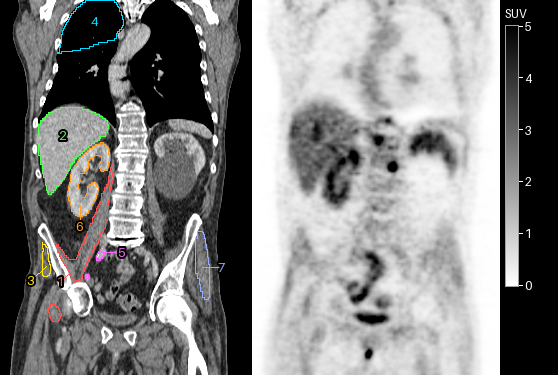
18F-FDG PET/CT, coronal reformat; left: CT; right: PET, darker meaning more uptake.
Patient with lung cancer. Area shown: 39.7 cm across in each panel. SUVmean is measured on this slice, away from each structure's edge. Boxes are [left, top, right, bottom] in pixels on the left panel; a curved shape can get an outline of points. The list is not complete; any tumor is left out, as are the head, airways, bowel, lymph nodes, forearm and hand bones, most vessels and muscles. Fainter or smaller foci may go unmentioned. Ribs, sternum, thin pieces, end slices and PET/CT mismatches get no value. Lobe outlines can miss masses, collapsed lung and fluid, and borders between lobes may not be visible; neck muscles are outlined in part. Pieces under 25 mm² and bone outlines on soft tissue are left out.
The plane lies in the back part of the trunk.
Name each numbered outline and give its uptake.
1: right iliopsoas, SUVmean 1.1
2: liver, SUVmean 3.0 outside the focus
3: right gluteus minimus, SUVmean 1.7
4: right upper lobe, SUVmean 0.4
5: right iliac artery
6: right kidney, SUVmean 3.4
7: left gluteus medius, SUVmean 1.7
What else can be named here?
Urinary bladder: [100, 311, 135, 325]; peak above SUV 5, the top of the scale
Left kidney: [153, 133, 204, 171]; SUVmean 3.8
Left lower lobe: [131, 41, 212, 132]; SUVmean 0.6
Right lower lobe: [38, 39, 117, 125]; SUVmean 0.6
Left upper lobe: [142, 0, 199, 61]; SUVmean 0.5
Spleen: [169, 120, 211, 138]; SUVmean 1.4
Aorta: [108, 24, 150, 96]; SUVmean 2.0
Left iliac artery: [151, 259, 157, 275]
Left iliac vein: [136, 246, 147, 254] and [147, 266, 152, 280]
Right iliac vein: [99, 236, 107, 246]
Right external iliac vein: [87, 277, 92, 286]
Right gluteus medius: [38, 253, 39, 261]
Left gluteus minimus: [184, 253, 201, 303]; SUVmean 1.5
Left psoas: [147, 157, 161, 239]; SUVmean 0.8
Left iliopsoas: [166, 238, 184, 261] and [178, 334, 185, 342]; SUVmean 1.5
Left ilium and acetabulum: outline 192,214 196,214 201,222 196,229 196,235 184,259 182,282 180,283 182,293 180,297 167,297 157,306 156,303 152,309 154,320 151,320 148,312 150,310 151,292 155,288 167,262 175,259 181,252 185,243 186,225; SUVmean 1.1
Left pubic bone: [124, 330, 135, 346]; SUVmean 1.3
Right ilium and acetabulum: outline 42,223 44,223 56,252 68,272 70,282 84,281 88,287 91,294 91,310 82,316 75,312 70,296 57,284 57,274 52,265 48,246 38,233 38,227; SUVmean 1.2
Right pubic bone: [101, 326, 111, 342]; SUVmean 1.3
Sacrum: [109, 238, 141, 246]
Left femur: outline 162,296 182,296 190,309 191,333 202,356 207,374 188,374 188,337 172,323 159,320 157,306; SUVmean 0.6
Right femur: [67, 300, 70, 306]
Left scapula: [192, 0, 217, 23]; SUVmean 0.6
Right scapula: [40, 0, 55, 20]; SUVmean 1.1
Vertebrae (parts of 8 levels): [124, 6, 143, 21] and [120, 101, 138, 110] and [117, 112, 145, 130] and [116, 135, 147, 153] and [117, 154, 145, 171] and [116, 174, 143, 192] and [109, 195, 141, 215] and [108, 217, 142, 237]; SUVmean 2.0 outside the foci
Right ribs: [75, 0, 82, 3] and [60, 13, 68, 23] and [55, 39, 59, 50] and [53, 64, 58, 72] and [45, 81, 51, 89] and [40, 96, 44, 106] and [33, 118, 37, 126] and [32, 144, 36, 153] and [36, 169, 39, 177]
Left ribs: [148, 0, 152, 1] and [176, 2, 190, 14] and [195, 24, 201, 35] and [200, 41, 204, 50] and [200, 62, 205, 70] and [202, 75, 206, 83] and [204, 92, 210, 102] and [212, 112, 215, 121] and [213, 135, 216, 145] and [211, 163, 215, 171]
On PET there is increased uptake at [159, 137, 171, 149], [171, 135, 177, 138] and [176, 144, 180, 147], in or next to the left kidney (highest among them: peak above SUV 5, the top of the scale). Increased uptake in or close to the right kidney lies at [75, 171, 81, 190], [86, 157, 92, 170] and [96, 150, 105, 164]; brightest of these: peak above SUV 5, the top of the scale.
A focus of increased uptake lies in the region below the hip bones, right of the midline, at [113, 349, 119, 357]; peak above SUV 5, the top of the scale. There is a focus of increased uptake in the spine (peak above SUV 5, the top of the scale), at [136, 161, 144, 171]. Focal uptake in the spine, at [122, 137, 130, 143]: peak above SUV 5, the top of the scale. There is a focus of increased uptake over the liver (peak SUV 4.7 in this picture), at [79, 146, 83, 151].
There is also increased uptake at [100, 289, 114, 301] and [115, 253, 125, 263] (highest among them: peak above SUV 5, the top of the scale), outside the named organs.